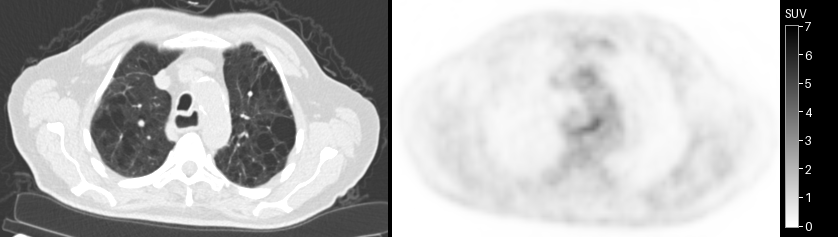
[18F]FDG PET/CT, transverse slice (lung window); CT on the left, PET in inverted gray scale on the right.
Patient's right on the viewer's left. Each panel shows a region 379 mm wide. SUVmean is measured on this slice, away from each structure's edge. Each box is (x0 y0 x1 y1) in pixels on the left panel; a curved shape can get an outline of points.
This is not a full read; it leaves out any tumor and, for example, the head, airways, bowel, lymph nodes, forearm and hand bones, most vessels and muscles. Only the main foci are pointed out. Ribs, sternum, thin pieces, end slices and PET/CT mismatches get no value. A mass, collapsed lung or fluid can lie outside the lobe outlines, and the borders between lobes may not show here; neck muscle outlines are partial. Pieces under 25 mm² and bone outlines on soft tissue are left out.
Thoracic level.
| Structure | Location | Uptake |
|---|---|---|
| upper lobe of the left lung | (214 43 295 187) | mean SUV 0.3 |
| upper lobe of the right lung | (91 43 179 176) | mean SUV 0.3 |
| aorta | (191 80 230 147) | mean SUV 1.9 |
| left paraspinal muscles | (194 183 221 204) | mean SUV 0.9 |
| right paraspinal muscles | (154 182 184 201) | mean SUV 0.9 |
| left scapula | outline 326,147 335,150 335,155 325,160 317,174 289,196 287,204 291,210 265,206 254,213 260,202 279,201 309,179 317,169 321,151 | - |
| right scapula | outline 51,123 63,126 64,148 76,161 83,177 108,191 114,204 95,189 88,188 79,194 72,192 71,189 80,182 80,175 76,165 64,154 60,136 48,128 | - |
| sternum | (170 32 227 48) | - |
| vertebrae (parts of two levels) | (179 134 199 142) and outline 177,143 188,149 196,149 197,143 201,143 204,151 202,168 219,180 219,190 214,190 202,179 188,184 179,177 173,177 159,187 154,185 176,165 and (186 188 192 205) | mean SUV 1.4 |
| right ribs | (96 58 118 100) and (85 131 90 150) and outline 171,152 172,165 152,183 138,187 126,187 120,184 131,178 153,173 166,162 and (93 158 105 176) | - |
| left ribs | (268 52 292 102) and (296 131 302 151) and (205 155 229 186) and (280 165 293 181) and (236 187 269 197) | - |